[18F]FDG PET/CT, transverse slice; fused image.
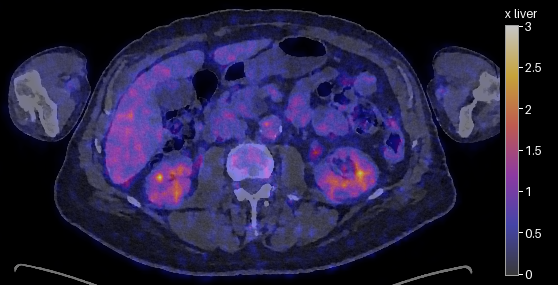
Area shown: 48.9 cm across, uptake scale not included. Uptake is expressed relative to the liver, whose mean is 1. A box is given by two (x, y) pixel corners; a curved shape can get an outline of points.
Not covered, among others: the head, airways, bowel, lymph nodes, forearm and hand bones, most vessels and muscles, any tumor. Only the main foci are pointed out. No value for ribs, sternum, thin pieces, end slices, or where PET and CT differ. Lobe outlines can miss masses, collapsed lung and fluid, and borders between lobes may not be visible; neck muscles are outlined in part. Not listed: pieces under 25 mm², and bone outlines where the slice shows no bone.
The slice passes through the abdomen.
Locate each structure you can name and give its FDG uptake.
| Structure | Location | Uptake |
|---|---|---|
| gallbladder | (154, 78)-(191, 108) | mean uptake 0.4 times the liver's |
| left kidney | (313, 147)-(380, 197) | mean uptake 1.3 times the liver's |
| right kidney | (146, 156)-(191, 203) | mean uptake 1.3 times the liver's |
| liver | outline (189, 50) (200, 50) (203, 55) (202, 63) (194, 71) (182, 77) (161, 79) (154, 84) (154, 102) (160, 121) (159, 145) (139, 171) (127, 180) (115, 183) (106, 168) (104, 146) (118, 103) (143, 72) and (215, 40)-(268, 62) | here 0.9 times the whole liver's mean |
| pancreas | (224, 84)-(263, 116) | mean uptake 0.6 times the liver's |
| stomach | (223, 35)-(326, 83) | mean uptake 0.3 times the liver's |
| aorta | (260, 113)-(282, 136) | mean uptake 0.9 times the liver's |
| inferior vena cava | (219, 117)-(246, 137) | mean uptake 0.6 times the liver's |
| left deep back muscles | (260, 201)-(332, 247) | mean uptake 0.2 times the liver's |
| right deep back muscles | (174, 205)-(248, 249) | mean uptake 0.2 times the liver's |
| left psoas | (279, 147)-(304, 187) | mean uptake 0.1 times the liver's |
| right psoas | (199, 148)-(224, 195) | mean uptake 0.2 times the liver's |
| left humerus | (459, 70)-(499, 137) | mean uptake 0.1 times the liver's |
| right humerus | (14, 69)-(57, 136) | mean uptake 0.1 times the liver's |
| vertebra | (226, 142)-(273, 180) and outline (265, 184) (273, 185) (276, 189) (271, 189) (268, 197) (260, 197) (256, 201) (255, 223) (252, 223) (251, 202) (247, 198) (239, 200) (234, 190) (242, 188) (249, 194) (255, 194) and (286, 194)-(298, 200) | mean uptake 0.8 times the liver's |
| right ribs | (95, 139)-(101, 152) and (128, 198)-(141, 207) | - |
| left rib | (368, 188)-(382, 200) | - |
On PET there is increased uptake at (356, 170)-(363, 179), in or next to the left kidney (peak uptake 2.7 times the liver's mean).